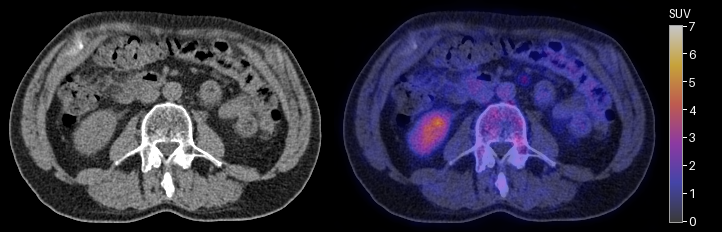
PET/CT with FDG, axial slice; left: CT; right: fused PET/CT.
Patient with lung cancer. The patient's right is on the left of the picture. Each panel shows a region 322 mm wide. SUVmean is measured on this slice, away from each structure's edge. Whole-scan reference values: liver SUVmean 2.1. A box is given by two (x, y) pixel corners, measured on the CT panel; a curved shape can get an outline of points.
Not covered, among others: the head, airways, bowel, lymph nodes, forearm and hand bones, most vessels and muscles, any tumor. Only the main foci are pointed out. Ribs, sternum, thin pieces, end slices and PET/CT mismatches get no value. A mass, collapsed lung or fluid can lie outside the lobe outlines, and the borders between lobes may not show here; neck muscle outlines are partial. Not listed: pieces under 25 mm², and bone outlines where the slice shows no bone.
Abdominal level.
Right kidney (74, 110)-(116, 154): SUVmean 3.2, above the liver. Aorta, (162, 82)-(182, 100), SUVmean 1.7, below the liver. Inferior vena cava at (138, 88)-(159, 101). Left deep back muscles (177, 165)-(237, 208): SUVmean 0.8. Right deep back muscles (92, 168)-(161, 208): SUVmean 0.8. The left psoas is at (194, 113)-(224, 155), SUVmean 0.9. Right psoas, (111, 118)-(136, 158), SUVmean 0.9. Vertebrae (parts of two levels) outline (162, 104) (184, 108) (190, 119) (194, 146) (221, 164) (201, 155) (195, 155) (187, 167) (183, 166) (181, 154) (174, 154) (166, 161) (180, 146) (180, 142) (174, 140) (154, 144) (162, 155) (155, 152) (151, 156) (147, 171) (142, 171) (139, 152) (115, 163) (140, 146) (145, 116) (155, 105) and (152, 155)-(159, 166) and (174, 156)-(182, 164) and (162, 173)-(173, 195): SUVmean 2.0.
On PET there is increased uptake at (99, 119)-(108, 125), in or next to the right kidney (peak SUV 4.9 in this picture).